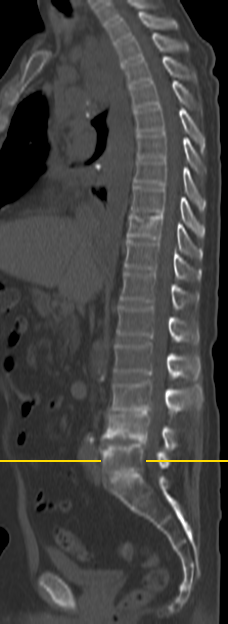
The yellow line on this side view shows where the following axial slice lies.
The line runs through the body of L5.
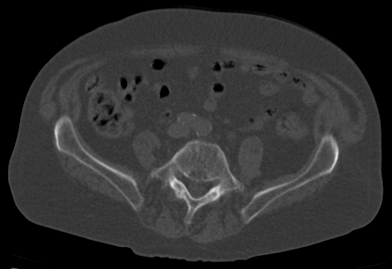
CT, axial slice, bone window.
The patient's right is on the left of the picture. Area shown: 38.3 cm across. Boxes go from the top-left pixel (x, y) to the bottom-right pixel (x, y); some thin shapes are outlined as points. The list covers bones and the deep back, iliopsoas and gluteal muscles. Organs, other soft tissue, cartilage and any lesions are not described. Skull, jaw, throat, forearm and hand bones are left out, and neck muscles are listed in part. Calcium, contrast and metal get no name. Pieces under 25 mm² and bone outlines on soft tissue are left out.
| Structure | Location |
|---|---|
| L5 vertebra | (152, 141) to (243, 223) |
| left ilium | outline (327, 130) (338, 144) (334, 169) (281, 195) (244, 223) (241, 210) (255, 193) (292, 181) (307, 171) |
| right ilium | outline (63, 113) (71, 119) (77, 140) (87, 153) (134, 179) (143, 198) (139, 210) (133, 209) (102, 175) (71, 155) (58, 151) (53, 127) |
| left deep back muscles | (195, 210) to (237, 241) |
| right deep back muscles | (143, 193) to (184, 235) |
| left gluteus medius | outline (318, 177) (328, 177) (327, 187) (321, 193) (293, 206) (266, 212) (275, 200) |
| right gluteus medius | outline (58, 154) (107, 180) (122, 196) (122, 201) (115, 201) (72, 178) (58, 164) |
| left psoas | (238, 137) to (262, 178) |
| left iliacus | (303, 143) to (316, 167) |
| right psoas | (134, 131) to (157, 162) |